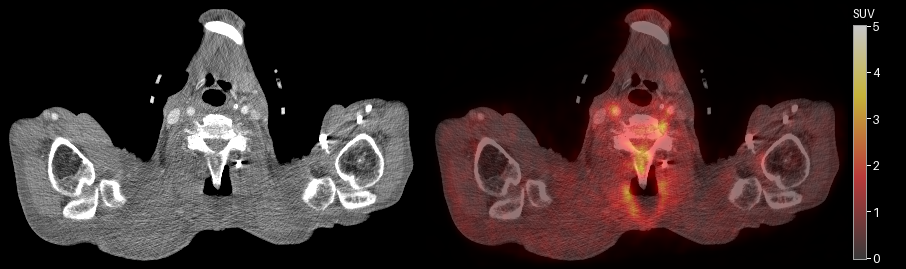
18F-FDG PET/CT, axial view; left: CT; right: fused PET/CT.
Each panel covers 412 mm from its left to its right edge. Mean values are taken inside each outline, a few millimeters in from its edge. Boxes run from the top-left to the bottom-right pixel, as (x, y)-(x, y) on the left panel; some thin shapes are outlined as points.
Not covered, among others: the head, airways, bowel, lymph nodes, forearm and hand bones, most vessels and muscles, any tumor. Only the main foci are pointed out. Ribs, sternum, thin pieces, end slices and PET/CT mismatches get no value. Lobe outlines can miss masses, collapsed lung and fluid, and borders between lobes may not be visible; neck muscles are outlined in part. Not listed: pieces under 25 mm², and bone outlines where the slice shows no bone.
Level of the lower cervical spine.
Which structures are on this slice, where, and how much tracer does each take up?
Structures:
- Left paraspinal muscles (part): (236, 181)-(248, 196)
- Right paraspinal muscles (part): (183, 173)-(196, 193)
- Left clavicle: (302, 178)-(336, 205); mean SUV 0.4
- Right clavicle: (99, 180)-(125, 205); mean SUV 0.5
- Left humerus: (335, 133)-(383, 190); mean SUV 0.5
- Right humerus: (48, 137)-(94, 198); mean SUV 0.4
- Left scapula: (336, 186)-(375, 209); mean SUV 0.5
- Right scapula: (64, 186)-(99, 220); mean SUV 0.5
- Cervical vertebrae (parts of three levels): (209, 115)-(223, 116) and (196, 115)-(234, 138) and outline (189, 135) (197, 135) (207, 148) (215, 152) (225, 149) (238, 135) (245, 137) (243, 150) (233, 148) (226, 155) (220, 184) (213, 184) (206, 154) (189, 145); mean SUV 2.2
Focal uptake at the level of the lower neck, left of the midline, next to the spine, at (232, 121)-(240, 133): SUV up to 3.4 here. Focal uptake at the level of the lower neck, right of the midline, next to the right paraspinal muscles, at (198, 188)-(205, 200): SUV up to 3.1 here. Uptake next to a vertebra can come from degenerative change or muscle, though infection, inflammation or a tumor can look alike.